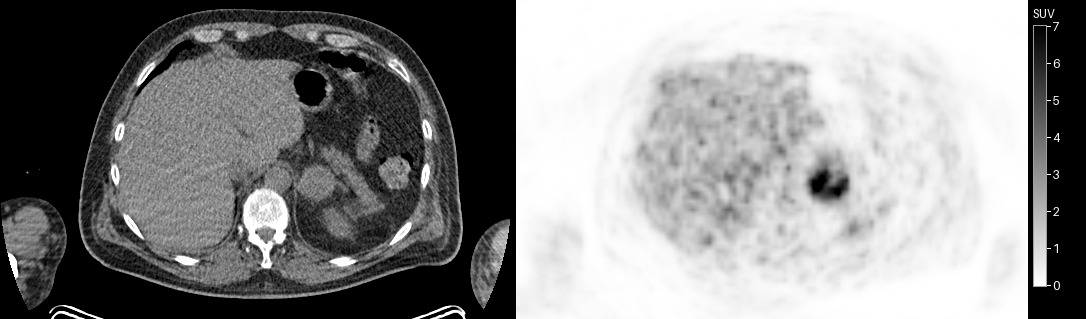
FDG PET/CT, transverse slice; left: CT; right: PET, darker meaning more uptake.
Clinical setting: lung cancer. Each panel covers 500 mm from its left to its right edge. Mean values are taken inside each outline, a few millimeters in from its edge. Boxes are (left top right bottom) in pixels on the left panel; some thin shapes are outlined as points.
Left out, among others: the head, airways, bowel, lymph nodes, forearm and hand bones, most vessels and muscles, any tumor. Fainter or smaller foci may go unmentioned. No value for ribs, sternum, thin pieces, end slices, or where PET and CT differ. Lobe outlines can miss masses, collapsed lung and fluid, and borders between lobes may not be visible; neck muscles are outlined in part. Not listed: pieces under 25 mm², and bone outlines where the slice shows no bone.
Abdominal level.
The left kidney is at (324 209 350 235). Liver (120 58 303 249): SUVmean about 2.0. The right middle lobe is at (158 42 190 67). Pancreas outline 324,149 334,149 348,156 379,199 379,208 363,211 346,176 324,157: SUVmean about 0.9. Stomach, (291 67 333 111), SUVmean about 0.2. Aorta (264 166 291 191): SUVmean about 1.6. Inferior vena cava, (229 161 247 178), SUVmean about 3.3. Left deep back muscles (274 249 328 280): SUVmean about 0.6. The right deep back muscles are at (200 249 259 280), SUVmean about 0.8. Vertebrae (parts of two levels): (242 189 287 240) and (252 240 272 266). Right ribs at (137 62 154 86) and (115 124 123 140) and (112 166 119 185) and (124 215 143 238) and (175 256 197 263). Left ribs at (389 59 410 81) and (423 121 430 138) and (421 166 428 188) and (389 222 410 245) and (329 258 354 265).
There is a focus of increased uptake in the lower chest or upper abdomen, left of the midline, next to the aorta (peak over SUV 7, where the scale ends), at (292 166 332 199).